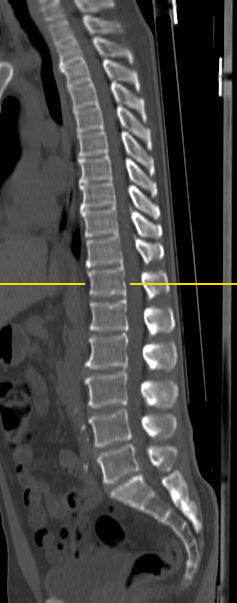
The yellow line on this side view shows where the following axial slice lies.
The line crosses the T12 vertebral body.
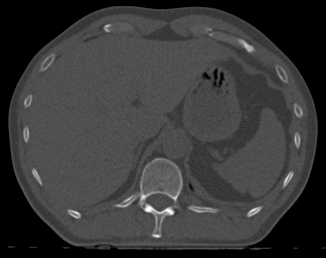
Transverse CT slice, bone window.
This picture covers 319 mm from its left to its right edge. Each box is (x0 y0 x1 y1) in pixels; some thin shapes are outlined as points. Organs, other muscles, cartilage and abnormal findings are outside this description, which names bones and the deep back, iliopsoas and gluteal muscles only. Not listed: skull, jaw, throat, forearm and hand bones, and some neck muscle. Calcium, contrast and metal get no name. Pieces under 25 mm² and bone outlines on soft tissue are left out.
T12 vertebra: (139 159 182 237). Left 6th rib at (239 39 252 51). Left 7th rib at (275 64 286 82). Left 8th rib at (295 103 301 115). Left 9th rib: (295 132 300 146). The left 10th rib is at (282 170 292 186). Left 11th rib: (247 206 261 215). Left 12th rib at (189 205 218 212). Right 7th rib: (41 53 54 69). The right 8th rib is at (24 95 31 106). Right 9th rib at (24 126 27 142). Right 10th rib: (32 169 41 185). Right 11th rib at (67 209 80 217). Right 12th rib at (115 193 137 206). The left deep back muscles are at (165 215 251 237). The right deep back muscles are at (76 210 152 234).